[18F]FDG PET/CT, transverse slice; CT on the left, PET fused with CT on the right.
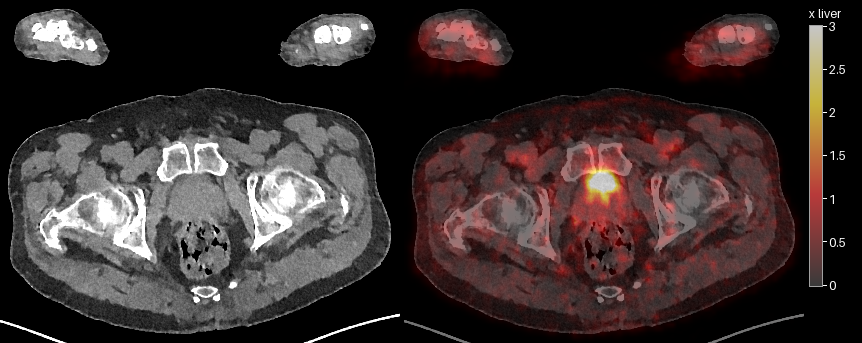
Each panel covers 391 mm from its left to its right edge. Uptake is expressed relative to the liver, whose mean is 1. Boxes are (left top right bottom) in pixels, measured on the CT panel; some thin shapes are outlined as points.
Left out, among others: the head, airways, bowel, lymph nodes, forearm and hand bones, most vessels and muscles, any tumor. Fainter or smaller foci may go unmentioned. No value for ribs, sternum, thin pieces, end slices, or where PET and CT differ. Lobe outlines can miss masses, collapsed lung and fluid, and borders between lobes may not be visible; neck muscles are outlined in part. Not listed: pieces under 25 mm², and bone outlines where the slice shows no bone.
Pelvic level.
[{"structure": "left femoral artery", "location": "(269 131 279 142)"}, {"structure": "right femoral artery", "location": "(101 146 112 158)"}, {"structure": "left femoral vein", "location": "(250 131 268 150)", "uptake": "mean uptake 0.5 times the liver's"}, {"structure": "right femoral vein", "location": "(113 143 131 162)", "uptake": "mean uptake 0.6 times the liver's"}, {"structure": "left gluteus maximus", "location": "outline 360,225 368,228 365,245 348,264 310,279 260,307 237,311 227,305 230,294 252,272", "uptake": "mean uptake 0.2 times the liver's"}, {"structure": "right gluteus maximus", "location": "(36 252 185 315)", "uptake": "mean uptake 0.2 times the liver's"}, {"structure": "right gluteus medius", "location": "(29 203 39 219)"}, {"structure": "left iliopsoas", "location": "(277 143 316 171)", "uptake": "mean uptake 0.2 times the liver's"}, {"structure": "right iliopsoas", "location": "(78 162 105 185)", "uptake": "mean uptake 0.2 times the liver's"}, {"structure": "left hip bone around the acetabulum", "location": "outline 253,172 257,174 254,186 257,201 291,220 288,228 254,251 250,246 255,238 255,223 247,196 247,177", "uptake": "mean uptake 0.3 times the liver's"}, {"structure": "left pubic bone", "location": "(193 142 228 174)", "uptake": "mean uptake 0.5 times the liver's"}, {"structure": "right hip bone around the acetabulum", "location": "(113 186 152 259)", "uptake": "mean uptake 0.3 times the liver's"}, {"structure": "right pubic bone", "location": "(157 142 191 181)", "uptake": "mean uptake 0.5 times the liver's"}, {"structure": "sacrum", "location": "(192 286 219 302) and (229 282 236 288)"}, {"structure": "left femur", "location": "(262 167 350 221)", "uptake": "mean uptake 0.1 times the liver's"}, {"structure": "right femur", "location": "(38 187 132 250)", "uptake": "mean uptake 0.2 times the liver's"}]
Further areas of uptake in the abdomen or pelvis: (183 170 213 198); peak above 3 times the liver's mean, the top of the scale.